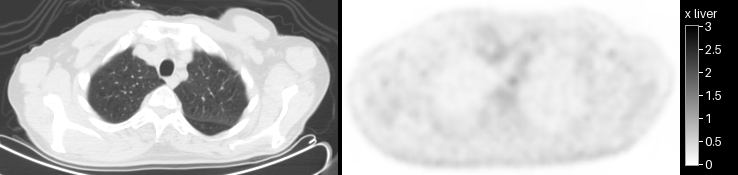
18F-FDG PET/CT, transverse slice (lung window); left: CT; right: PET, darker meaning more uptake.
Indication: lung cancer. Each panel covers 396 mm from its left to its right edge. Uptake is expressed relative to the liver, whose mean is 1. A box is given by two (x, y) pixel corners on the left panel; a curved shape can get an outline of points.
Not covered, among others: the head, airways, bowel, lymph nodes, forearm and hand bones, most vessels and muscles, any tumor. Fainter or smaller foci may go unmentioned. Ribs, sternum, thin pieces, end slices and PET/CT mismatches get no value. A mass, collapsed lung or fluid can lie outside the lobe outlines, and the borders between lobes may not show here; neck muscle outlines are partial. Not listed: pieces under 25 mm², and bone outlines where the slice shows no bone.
Chest.
The left lower lobe is at (186, 118)-(233, 135). The left upper lobe is at (174, 50)-(247, 124), mean uptake 0.2 times the liver's. The right upper lobe is at (87, 47)-(164, 122), mean uptake 0.2 times the liver's. Left deep back muscles (163, 127)-(186, 144): mean uptake 0.4 times the liver's. The right deep back muscles are at (131, 123)-(154, 142), mean uptake 0.3 times the liver's. Left clavicle: (179, 37)-(191, 48). Right clavicle: (142, 29)-(157, 39). Left scapula at outline (292, 85) (297, 90) (289, 99) (287, 110) (278, 127) (283, 137) (282, 142) (273, 146) (272, 135) (267, 133) (253, 141) (233, 146) (236, 141) (255, 135) (273, 124) (282, 110) (282, 91). Right scapula, outline (49, 94) (60, 98) (71, 121) (97, 135) (68, 128) (61, 137) (63, 151) (55, 150) (52, 147) (54, 114) (43, 101), mean uptake 0.3 times the liver's. Sternum: (146, 21)-(194, 40). The vertebrae (parts of two levels) are at (149, 87)-(175, 108) and (132, 110)-(154, 127) and (166, 114)-(186, 134) and (151, 117)-(171, 136), mean uptake 0.7 times the liver's. The right ribs are at (104, 41)-(126, 61) and (80, 74)-(88, 89) and (79, 97)-(88, 110) and outline (143, 108) (145, 111) (139, 119) (117, 130) (107, 131) (93, 122) (94, 119) (107, 124) (119, 124) (130, 120). Left ribs at (217, 47)-(224, 56) and (242, 70)-(252, 87) and (248, 98)-(256, 110) and (176, 106)-(197, 133) and (224, 120)-(246, 137).